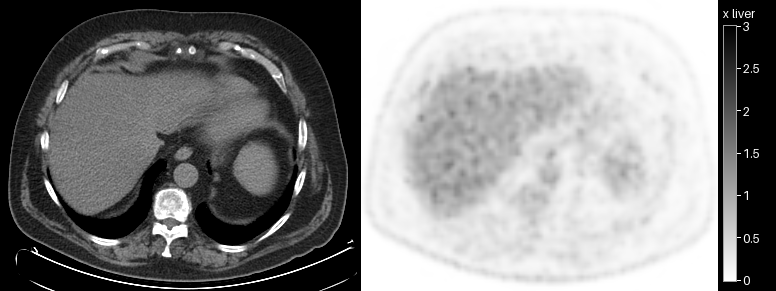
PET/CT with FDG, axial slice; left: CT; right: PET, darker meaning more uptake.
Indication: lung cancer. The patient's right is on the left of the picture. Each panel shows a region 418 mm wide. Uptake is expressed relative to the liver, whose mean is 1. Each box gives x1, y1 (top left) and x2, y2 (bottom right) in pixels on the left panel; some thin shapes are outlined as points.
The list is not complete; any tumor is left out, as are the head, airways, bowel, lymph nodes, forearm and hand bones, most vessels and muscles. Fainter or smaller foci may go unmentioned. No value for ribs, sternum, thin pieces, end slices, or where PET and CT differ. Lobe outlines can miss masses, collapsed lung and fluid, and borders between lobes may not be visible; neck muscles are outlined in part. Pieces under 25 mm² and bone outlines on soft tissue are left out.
Level of the lung bases and upper abdomen.
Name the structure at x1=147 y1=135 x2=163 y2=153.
Inferior vena cava.
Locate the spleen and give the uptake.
At x1=233 y1=144 x2=276 y2=194; mean uptake 0.8 times the liver's.
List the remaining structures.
Left lower lobe: outline 294,170 295,177 286,208 267,228 250,239 227,244 211,237 198,222 196,210 203,204 211,216 221,223 239,227 254,223 282,198; mean uptake 0.3 times the liver's
Aorta: x1=173 y1=163 x2=197 y2=187; mean uptake 0.8 times the liver's
Right ribs: x1=56 y1=81 x2=66 y2=102 and x1=41 y1=132 x2=47 y2=149 and x1=45 y1=180 x2=58 y2=205 and x1=91 y1=236 x2=119 y2=245
Vertebrae (parts of two levels): x1=154 y1=189 x2=188 y2=221 and x1=153 y1=226 x2=186 y2=244 and x1=163 y1=247 x2=169 y2=256; mean uptake 0.6 times the liver's
Left ribs: x1=273 y1=74 x2=286 y2=91 and x1=298 y1=121 x2=306 y2=149 and x1=294 y1=172 x2=304 y2=194 and x1=259 y1=214 x2=289 y2=240 and x1=217 y1=245 x2=242 y2=251
Liver: x1=50 y1=73 x2=206 y2=213; mean uptake on this slice 1.0 times the whole liver's mean
Myocardium: x1=212 y1=92 x2=267 y2=141
Left deep back muscles: x1=172 y1=241 x2=221 y2=264; mean uptake 0.3 times the liver's
Right deep back muscles: x1=116 y1=238 x2=162 y2=259; mean uptake 0.4 times the liver's
Right ventricle: x1=204 y1=76 x2=252 y2=102; mean uptake 0.3 times the liver's
Right lower lobe: outline 160,160 165,166 151,183 150,204 145,217 124,235 105,237 84,230 65,209 67,206 79,217 88,219 108,220 122,217 137,203 148,170; mean uptake 0.3 times the liver's